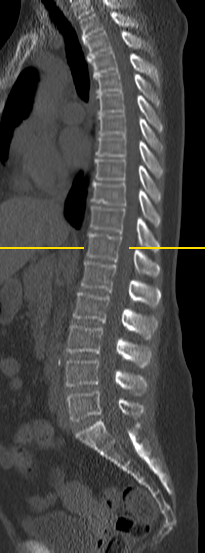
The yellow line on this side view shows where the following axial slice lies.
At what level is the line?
The line crosses the T12 vertebral body.
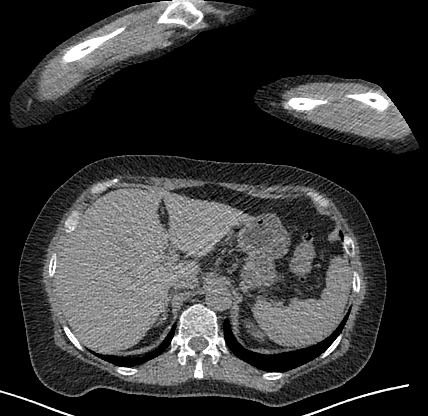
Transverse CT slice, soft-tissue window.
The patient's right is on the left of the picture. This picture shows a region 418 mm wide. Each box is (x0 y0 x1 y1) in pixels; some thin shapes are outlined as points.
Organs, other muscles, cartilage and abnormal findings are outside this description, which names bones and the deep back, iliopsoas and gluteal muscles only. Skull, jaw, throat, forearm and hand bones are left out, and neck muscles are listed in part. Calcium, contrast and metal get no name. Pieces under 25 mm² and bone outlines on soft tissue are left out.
| Structure | Location |
|---|---|
| part of T11 | (195 360 202 377) |
| T12 vertebra | (178 304 219 364) |
| left 8th rib | (344 238 354 254) |
| left 9th rib | (353 274 359 291) |
| left 10th rib | (321 335 340 357) |
| left 11th rib | (263 372 280 379) |
| left 12th rib | (217 338 225 350) |
| right 8th rib | (66 221 72 231) |
| right 9th rib | (49 255 55 276) |
| right 10th rib | (64 328 82 350) |
| right 11th rib | (118 368 137 374) |
| right 12th rib | (172 337 178 349) |
| left deep back muscles | (204 358 262 387) |
| right deep back muscles | (143 357 192 382) |